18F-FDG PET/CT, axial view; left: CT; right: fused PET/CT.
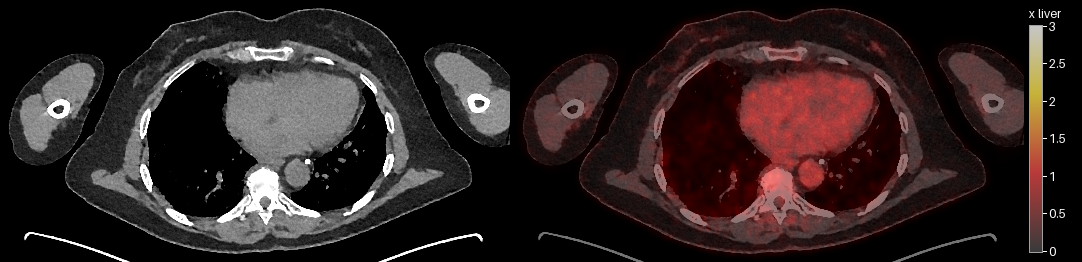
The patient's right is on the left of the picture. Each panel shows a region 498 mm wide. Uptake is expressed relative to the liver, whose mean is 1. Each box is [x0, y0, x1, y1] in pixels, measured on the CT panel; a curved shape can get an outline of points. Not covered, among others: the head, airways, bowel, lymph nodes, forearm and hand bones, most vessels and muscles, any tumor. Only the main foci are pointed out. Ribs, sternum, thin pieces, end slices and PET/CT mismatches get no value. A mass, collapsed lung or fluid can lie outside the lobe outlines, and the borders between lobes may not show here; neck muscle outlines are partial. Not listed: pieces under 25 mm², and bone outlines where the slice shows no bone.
Chest.
Outlined structures:
Left lower lobe: [293, 101, 385, 211]; mean uptake 0.3 times the liver's
Right lower lobe: [147, 110, 256, 217]; mean uptake 0.3 times the liver's
Right middle lobe: [150, 61, 227, 120]; mean uptake 0.2 times the liver's
Left upper lobe: [365, 86, 375, 102]
Myocardium: outline 330,77 349,79 357,87 360,96 357,112 345,132 332,143 309,146 307,142 325,136 343,121 352,104 349,87 330,84 301,106 282,110 278,115 276,111 302,91; mean uptake 0.7 times the liver's
Left atrium: [247, 122, 306, 153]; mean uptake 0.8 times the liver's
Right atrium: [229, 81, 272, 135]; mean uptake 0.9 times the liver's
Left ventricle: [278, 85, 351, 141]; mean uptake 0.9 times the liver's
Right ventricle: [262, 70, 331, 110]; mean uptake 0.9 times the liver's
Aorta: [285, 158, 310, 188]; mean uptake 1.0 times the liver's
Left deep back muscles: [270, 213, 314, 232]; mean uptake 0.4 times the liver's
Right deep back muscles: [219, 214, 261, 236]; mean uptake 0.4 times the liver's
Left humerus: [469, 93, 491, 112]; mean uptake 0.1 times the liver's
Right humerus: [47, 99, 69, 118]; mean uptake 0.2 times the liver's
Sternum: [251, 47, 286, 60]
Vertebrae (parts of two levels): [246, 168, 289, 213] and [259, 213, 271, 223]
Right ribs: [164, 62, 192, 87] and [139, 110, 149, 138] and [141, 165, 152, 190] and [216, 194, 250, 222] and [167, 210, 193, 224]
Left ribs: [326, 59, 332, 64] and [361, 74, 375, 93] and [386, 113, 392, 132] and [383, 154, 392, 175] and [344, 191, 372, 215] and outline 281,192 296,205 315,211 320,215 311,216 294,213 280,200 279,195